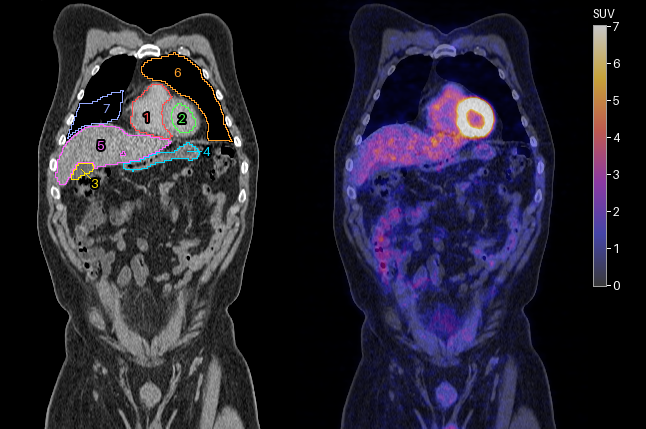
FDG PET/CT, coronal view; CT on the left, PET fused with CT on the right.
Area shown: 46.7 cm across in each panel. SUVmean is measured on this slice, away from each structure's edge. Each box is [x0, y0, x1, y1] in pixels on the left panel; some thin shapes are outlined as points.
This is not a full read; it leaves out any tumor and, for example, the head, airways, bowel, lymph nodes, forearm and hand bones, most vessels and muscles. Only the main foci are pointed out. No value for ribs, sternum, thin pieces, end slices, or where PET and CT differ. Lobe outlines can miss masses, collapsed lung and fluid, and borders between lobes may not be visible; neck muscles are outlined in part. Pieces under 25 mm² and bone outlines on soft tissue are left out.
The plane lies in the front part of the trunk.
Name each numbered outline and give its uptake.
1: right ventricle, SUVmean 3.0, above the liver
2: left ventricle, SUVmean 5.9, well above the liver
3: gallbladder, SUVmean 1.6, below the liver
4: stomach, SUVmean 1.6, below the liver
5: liver, SUVmean 2.6
6: left upper lobe, SUVmean 0.3, well below the liver
7: right middle lobe, SUVmean 0.4, well below the liver
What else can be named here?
Right upper lobe: [80, 56, 134, 102]; SUVmean 0.3, well below the liver
Myocardium: [162, 97, 200, 138]; above SUV 7, the top of the scale
Sternum: [137, 45, 159, 57]
Right ribs: [92, 66, 99, 74] and [78, 90, 83, 98] and [67, 116, 72, 125] and [59, 135, 64, 143] and [50, 159, 56, 169] and [51, 185, 58, 198]
Left ribs: [202, 69, 207, 78] and [215, 90, 221, 100] and [224, 118, 230, 126] and [233, 137, 239, 145] and [241, 163, 246, 173] and [238, 189, 244, 199]